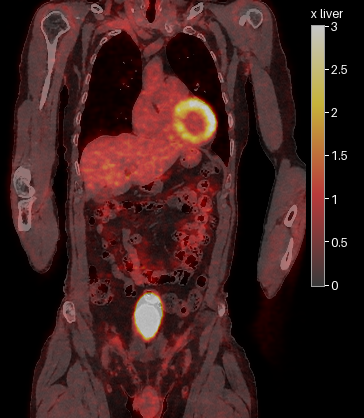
18F-FDG PET/CT, coronal reformat; PET fused with CT.
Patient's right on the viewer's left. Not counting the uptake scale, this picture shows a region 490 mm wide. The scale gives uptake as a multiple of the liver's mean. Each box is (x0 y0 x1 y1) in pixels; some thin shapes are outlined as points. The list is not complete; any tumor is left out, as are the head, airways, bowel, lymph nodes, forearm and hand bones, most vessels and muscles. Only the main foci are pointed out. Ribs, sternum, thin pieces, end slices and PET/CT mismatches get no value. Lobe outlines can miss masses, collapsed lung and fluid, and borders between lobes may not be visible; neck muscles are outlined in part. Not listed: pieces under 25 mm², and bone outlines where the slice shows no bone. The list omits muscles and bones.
The plane lies in the front part of the trunk.
Anatomy and uptake:
Urinary bladder: (131 307 158 339); peak over 3 x liver, where the scale ends
Gallbladder: (93 186 112 202); mean uptake 0.6 times the liver's
Liver: (81 133 187 200); mean uptake on this slice 1.0 times the whole liver's mean
Right lower lobe: (79 145 83 155)
Right middle lobe: (78 94 136 145); mean uptake 0.2 times the liver's
Left upper lobe: outline 177,33 197,36 212,56 227,115 227,137 229,138 227,160 212,147 218,132 216,113 204,99 188,87 170,63 169,55 167,54 167,43; mean uptake 0.2 times the liver's
Right upper lobe: (85 31 139 102); mean uptake 0.2 times the liver's
Stomach: (180 148 201 167) and (139 179 162 192); mean uptake 0.7 times the liver's
Left thyroid lobe: (151 10 165 28)
Right thyroid lobe: (135 6 146 27); mean uptake 0.6 times the liver's
Myocardium: outline 186,99 201,101 212,111 216,120 216,132 208,143 203,145 183,143 173,134 171,127 173,110 175,106; mean uptake 2.0 times the liver's
Right atrium: (130 91 156 135); mean uptake 0.9 times the liver's
Left ventricle: (181 105 210 140); mean uptake 1.4 times the liver's
Right ventricle: outline 169,93 186,94 187,98 175,105 172,110 170,127 176,140 170,140 169,142 168,140 152,139 149,131 152,128 156,114 159,110 168,110 173,105; mean uptake 0.9 times the liver's
Aorta: (142 55 166 107); mean uptake 0.8 times the liver's
Left external iliac or femoral artery: (185 348 190 364)
Right external iliac or femoral artery: (101 347 107 364)
Portal and splenic vein: (127 164 135 170)
Pulmonary artery: (165 76 186 94); mean uptake 0.8 times the liver's
Increased uptake in or close to the urinary bladder lies at (134 293 161 338); peak over 3 x liver, where the scale ends.